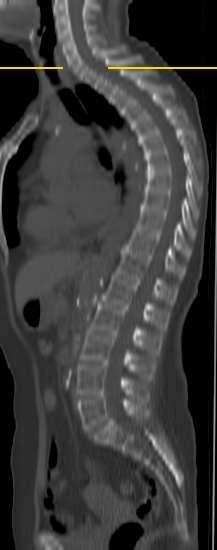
Sagittal CT along the spine; the yellow line, broken over the vertebra, marks the level of the next picture.
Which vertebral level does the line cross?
The line crosses the C7 vertebral body.
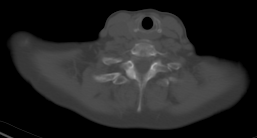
Transverse CT slice, bone window.
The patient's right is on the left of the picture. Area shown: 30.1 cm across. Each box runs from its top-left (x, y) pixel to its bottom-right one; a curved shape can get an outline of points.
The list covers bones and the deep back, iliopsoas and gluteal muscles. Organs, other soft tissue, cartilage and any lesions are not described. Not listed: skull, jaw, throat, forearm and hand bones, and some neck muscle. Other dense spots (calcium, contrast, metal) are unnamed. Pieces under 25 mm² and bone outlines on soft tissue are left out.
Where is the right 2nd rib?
At (95, 72) to (120, 81).
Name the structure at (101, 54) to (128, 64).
Right 1st rib.
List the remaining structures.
Left 2nd rib: (166, 77) to (175, 81)
C7 vertebra: (131, 43) to (166, 56)
Left deep back muscles: (145, 82) to (165, 105)
Part of T2: (113, 75) to (127, 84) and (159, 79) to (168, 85) and (138, 100) to (140, 110)
Right deep back muscles: (116, 83) to (136, 104)
Part of T1: outline (127, 61) (131, 61) (140, 74) (147, 72) (154, 62) (168, 65) (170, 70) (158, 71) (148, 79) (140, 96) (137, 81) (129, 77) (120, 66)
Left 1st rib: (167, 60) to (183, 69)